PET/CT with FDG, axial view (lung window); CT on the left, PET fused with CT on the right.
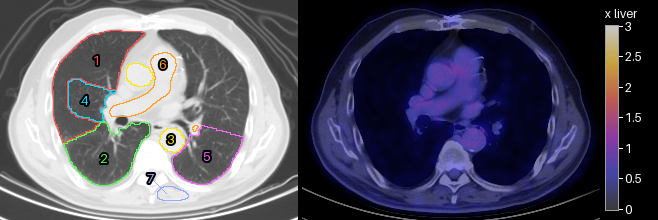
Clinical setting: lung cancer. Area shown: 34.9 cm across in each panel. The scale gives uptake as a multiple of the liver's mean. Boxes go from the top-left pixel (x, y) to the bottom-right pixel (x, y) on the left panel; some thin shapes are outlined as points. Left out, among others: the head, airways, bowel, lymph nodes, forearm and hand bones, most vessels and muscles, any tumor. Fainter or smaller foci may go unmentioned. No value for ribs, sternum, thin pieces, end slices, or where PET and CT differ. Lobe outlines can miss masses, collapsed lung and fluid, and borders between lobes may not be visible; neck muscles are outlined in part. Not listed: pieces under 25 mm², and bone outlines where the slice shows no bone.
Chest.
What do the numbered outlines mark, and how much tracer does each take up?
1: upper lobe of the right lung, about 0.1 x liver
2: lower lobe of the right lung, about 0.2 x liver
3: aorta, about 0.8 x liver
4: middle lobe of the right lung
5: lower lobe of the left lung, about 0.2 x liver
6: pulmonary artery, about 0.7 x liver
7: left paraspinal muscles, about 0.4 x liver
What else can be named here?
Upper lobe of the left lung: (158, 29) to (249, 135); about 0.2 x liver
Top of the right ventricular outflow tract or start of the pulmonary artery: (154, 50) to (163, 54)
Right paraspinal muscles: (122, 187) to (147, 201); about 0.3 x liver
Left scapula: outline (271, 126) (273, 126) (273, 133) (268, 143) (259, 149) (249, 162) (245, 163)
Right scapula: outline (27, 119) (37, 127) (38, 137) (42, 146) (49, 151) (54, 158) (49, 157) (40, 144) (32, 138) (26, 124)
Sternum: (135, 16) to (161, 30)
Vertebrae (parts of three levels): (137, 142) to (167, 171) and (158, 175) to (165, 179) and (140, 176) to (146, 179) and (137, 179) to (167, 191) and (149, 195) to (153, 202)
Right ribs: (47, 61) to (57, 76) and (45, 94) to (51, 114) and (52, 128) to (61, 152) and (65, 168) to (84, 187) and (123, 181) to (130, 187)
Left ribs: (235, 53) to (249, 69) and (250, 88) to (255, 104) and (245, 118) to (252, 137) and (230, 153) to (244, 177) and (167, 171) to (207, 190)